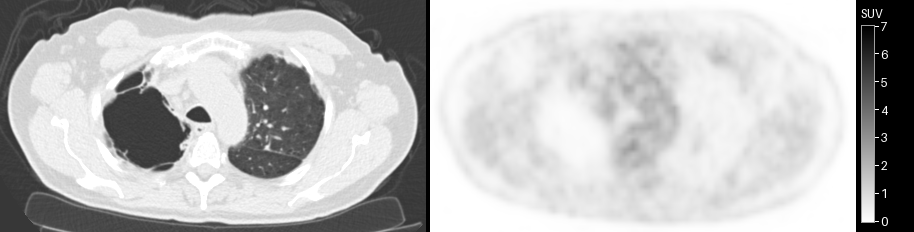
FDG PET/CT, axial view (lung window); CT on the left, PET in inverted gray scale on the right.
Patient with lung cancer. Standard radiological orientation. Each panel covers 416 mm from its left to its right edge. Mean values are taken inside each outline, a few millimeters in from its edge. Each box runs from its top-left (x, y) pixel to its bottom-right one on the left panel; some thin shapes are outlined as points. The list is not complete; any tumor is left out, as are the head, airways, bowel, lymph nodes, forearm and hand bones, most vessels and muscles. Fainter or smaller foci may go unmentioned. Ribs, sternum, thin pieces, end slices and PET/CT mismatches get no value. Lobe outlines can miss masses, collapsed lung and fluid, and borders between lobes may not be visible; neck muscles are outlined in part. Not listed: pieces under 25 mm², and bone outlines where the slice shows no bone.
Thoracic level.
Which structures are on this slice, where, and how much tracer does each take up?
| Structure | Location | Uptake |
|---|---|---|
| lower lobe of the left lung | (227, 146) to (302, 179) | mean SUV 0.5 |
| upper lobe of the left lung | (235, 54) to (325, 159) | mean SUV 0.4 |
| upper lobe of the right lung | (103, 69) to (189, 170) | mean SUV 0.3 |
| aorta | (190, 63) to (246, 143) | mean SUV 1.8 |
| left paraspinal muscles | (210, 183) to (245, 203) | mean SUV 0.8 |
| right paraspinal muscles | (163, 183) to (199, 205) | mean SUV 0.8 |
| left scapula | outline (367, 132) (367, 142) (355, 147) (350, 162) (340, 174) (329, 178) (319, 187) (318, 198) (301, 196) (289, 203) (300, 192) (340, 171) (351, 155) (353, 137) | - |
| right scapula | outline (54, 117) (67, 121) (67, 143) (73, 154) (98, 177) (115, 182) (121, 196) (111, 186) (100, 184) (86, 187) (78, 182) (85, 172) (68, 152) (63, 129) (52, 124) | mean SUV 0.9 |
| sternum | (183, 32) to (243, 60) | - |
| vertebra | (190, 134) to (219, 167) and outline (189, 172) (203, 183) (211, 180) (216, 174) (223, 177) (223, 180) (206, 192) (205, 208) (201, 208) (200, 189) (186, 177) | mean SUV 2.0 |
| right ribs | (106, 74) to (122, 88) and (93, 97) to (100, 119) and (98, 141) to (122, 171) | - |
| left ribs | (291, 48) to (313, 76) and (324, 100) to (331, 131) and (280, 166) to (308, 185) | - |